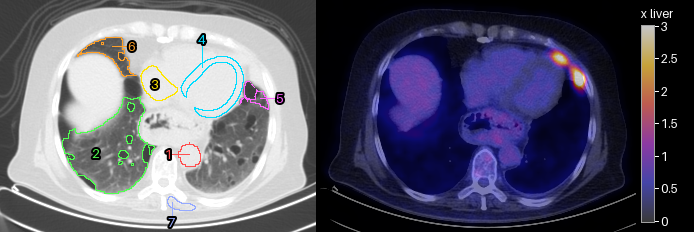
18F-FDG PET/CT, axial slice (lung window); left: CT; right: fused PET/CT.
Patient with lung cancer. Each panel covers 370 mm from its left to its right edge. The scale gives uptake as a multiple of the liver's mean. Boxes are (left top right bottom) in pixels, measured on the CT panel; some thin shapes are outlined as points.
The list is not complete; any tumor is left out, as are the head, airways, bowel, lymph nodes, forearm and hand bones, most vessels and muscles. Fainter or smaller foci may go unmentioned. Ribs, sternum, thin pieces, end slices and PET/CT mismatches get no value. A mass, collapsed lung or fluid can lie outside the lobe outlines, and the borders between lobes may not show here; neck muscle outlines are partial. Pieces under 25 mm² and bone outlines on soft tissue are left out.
Lower chest and upper abdomen.
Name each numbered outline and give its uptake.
1: aorta, mean uptake 0.8 times the liver's
2: right lower lobe, mean uptake 0.4 times the liver's
3: right atrium, mean uptake 0.7 times the liver's
4: myocardium, peak uptake 2.2 times the liver's mean
5: left upper lobe
6: right middle lobe
7: left deep back muscles
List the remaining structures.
Liver: (70 57 120 129); here 0.8 times the whole liver's mean
Left lower lobe: (186 100 268 195); mean uptake 0.3 times the liver's
Left ventricle: (187 63 235 109); mean uptake 0.6 times the liver's
Right ventricle: (157 46 217 87); mean uptake 0.7 times the liver's
Inferior vena cava: (145 94 166 107)
Right deep back muscles: (130 195 159 208)
Sternum: (157 34 171 42)
Vertebrae (parts of two levels): (138 150 185 201) and (161 196 165 209); mean uptake 0.7 times the liver's
Right ribs: (58 52 72 75) and (52 94 58 115) and (55 136 66 166) and (85 189 116 201)
Left ribs: (226 40 233 45) and (264 76 272 96) and (268 119 274 141) and (252 156 264 180) and (198 198 230 205)
A focus of increased uptake lies in the chest, left of the midline, next to a left rib and the left upper lobe, at (252 69 264 90); peak over 3 x liver, where the scale ends. A focus of increased uptake lies in the lower chest or upper abdomen, left of the midline, next to the myocardium, at (233 52 246 63); peak over 3 x liver, where the scale ends.